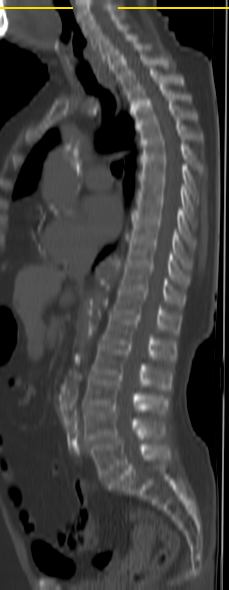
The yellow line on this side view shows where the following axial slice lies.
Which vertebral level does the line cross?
Level: C2.
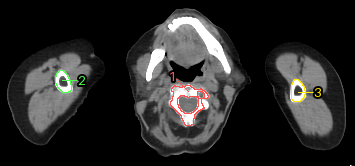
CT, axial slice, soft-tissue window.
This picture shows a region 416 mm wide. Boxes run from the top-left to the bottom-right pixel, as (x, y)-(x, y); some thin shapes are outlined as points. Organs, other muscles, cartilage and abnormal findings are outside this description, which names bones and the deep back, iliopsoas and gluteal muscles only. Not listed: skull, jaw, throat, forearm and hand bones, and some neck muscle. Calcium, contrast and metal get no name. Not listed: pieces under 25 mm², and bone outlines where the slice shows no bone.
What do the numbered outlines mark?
1: C2 vertebra
2: right humerus
3: left humerus
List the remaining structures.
Part of C3: (202, 101)-(207, 107)